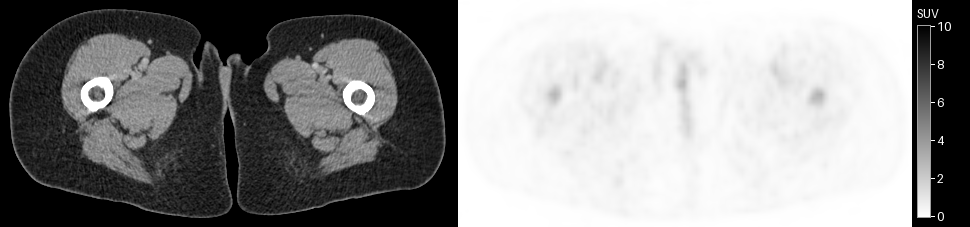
FDG PET/CT, axial slice; CT on the left, PET in inverted gray scale on the right.
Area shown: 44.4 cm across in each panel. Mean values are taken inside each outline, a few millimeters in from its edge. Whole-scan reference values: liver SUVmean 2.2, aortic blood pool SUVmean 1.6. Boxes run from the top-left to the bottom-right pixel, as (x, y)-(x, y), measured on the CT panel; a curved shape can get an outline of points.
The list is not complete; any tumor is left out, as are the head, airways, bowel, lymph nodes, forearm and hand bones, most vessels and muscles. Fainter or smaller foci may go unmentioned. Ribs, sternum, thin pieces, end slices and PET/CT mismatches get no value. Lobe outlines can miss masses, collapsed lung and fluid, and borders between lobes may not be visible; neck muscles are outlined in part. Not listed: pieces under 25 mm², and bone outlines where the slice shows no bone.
Level of the upper thighs, below the pelvic bones.
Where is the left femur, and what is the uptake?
At (343, 80)-(374, 114); SUVmean 1.6.
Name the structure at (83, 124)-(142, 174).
Right gluteus maximus, SUVmean 0.5.
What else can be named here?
Left gluteus maximus: (329, 127)-(374, 167); SUVmean 0.5
Right femur: (81, 77)-(112, 110); SUVmean 1.4